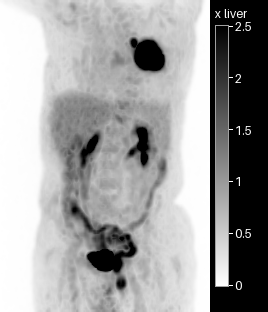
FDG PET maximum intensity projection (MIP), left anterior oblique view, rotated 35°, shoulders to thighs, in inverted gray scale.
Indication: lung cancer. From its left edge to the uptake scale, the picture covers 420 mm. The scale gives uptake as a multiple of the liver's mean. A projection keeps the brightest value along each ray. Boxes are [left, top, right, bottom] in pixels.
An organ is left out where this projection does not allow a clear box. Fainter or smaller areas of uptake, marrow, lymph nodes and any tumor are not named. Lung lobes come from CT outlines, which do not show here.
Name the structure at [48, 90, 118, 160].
Liver, around 1.1 on the scale as projected.
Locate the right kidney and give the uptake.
At [66, 132, 104, 180]; peak above the display maximum of 2.5 x liver.
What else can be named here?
Bladder: [84, 246, 130, 272]; peak above the display maximum of 2.5 x liver
Spleen: [129, 97, 172, 160]; around 0.9 on the scale as projected
Left kidney: [126, 119, 160, 170]; peak above the display maximum of 2.5 x liver
Increased uptake in the chest, left of the midline covers [130, 39, 166, 72] (peak above the display maximum of 2.5 x liver).
Further increased uptake at [112, 234, 137, 272], [115, 279, 126, 290], [80, 214, 93, 230], [70, 204, 80, 215] and [92, 226, 106, 234] (highest among them: peak above the display maximum of 2.5 x liver) lies outside the named organs, though on this projection it may overlap them.